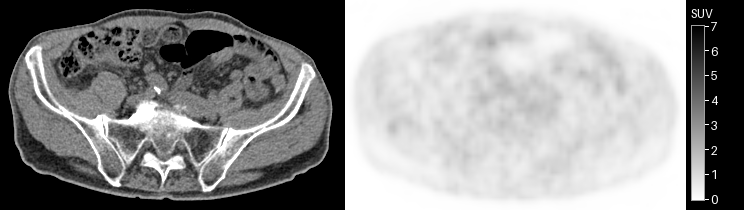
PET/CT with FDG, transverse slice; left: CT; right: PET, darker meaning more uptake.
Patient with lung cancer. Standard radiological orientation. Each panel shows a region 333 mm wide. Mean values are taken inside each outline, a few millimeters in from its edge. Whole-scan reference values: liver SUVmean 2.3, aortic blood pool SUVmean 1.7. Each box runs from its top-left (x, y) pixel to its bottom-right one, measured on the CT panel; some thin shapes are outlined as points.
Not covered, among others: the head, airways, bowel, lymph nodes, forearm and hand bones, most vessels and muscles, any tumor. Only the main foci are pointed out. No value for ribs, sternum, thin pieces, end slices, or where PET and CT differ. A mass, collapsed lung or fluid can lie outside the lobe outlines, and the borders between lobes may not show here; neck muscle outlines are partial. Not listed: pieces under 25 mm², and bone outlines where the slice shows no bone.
The slice passes through the pelvis.
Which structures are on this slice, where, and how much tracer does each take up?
[{"structure": "left iliac artery", "location": "(231, 70) to (242, 81)"}, {"structure": "right iliac artery", "location": "(148, 76) to (165, 93)"}, {"structure": "left iliac vein", "location": "(170, 91) to (216, 118)", "uptake": "SUVmean 1.5, below the liver"}, {"structure": "right iliac vein", "location": "(126, 90) to (153, 105)"}, {"structure": "left deep back muscles", "location": "(170, 171) to (195, 190)", "uptake": "SUVmean 0.8"}, {"structure": "right deep back muscles", "location": "(126, 168) to (156, 189)", "uptake": "SUVmean 0.6"}, {"structure": "left gluteus maximus", "location": "(226, 173) to (259, 184)"}, {"structure": "right gluteus maximus", "location": "(69, 163) to (96, 176)"}, {"structure": "left gluteus medius", "location": "outline (314, 97) (321, 99) (324, 118) (318, 135) (307, 147) (262, 166) (234, 169) (236, 160) (254, 142) (298, 125)", "uptake": "SUVmean 0.7"}, {"structure": "right gluteus medius", "location": "(17, 91) to (93, 159)", "uptake": "SUVmean 0.9"}, {"structure": "left gluteus minimus", "location": "(276, 116) to (299, 130)"}, {"structure": "right gluteus minimus", "location": "(25, 73) to (32, 87)"}, {"structure": "left iliopsoas", "location": "(214, 83) to (287, 125)", "uptake": "SUVmean 0.8"}, {"structure": "right iliopsoas", "location": "(48, 71) to (124, 115)", "uptake": "SUVmean 0.8"}, {"structure": "left ilium", "location": "outline (303, 62) (309, 63) (315, 73) (292, 118) (250, 139) (213, 189) (203, 190) (199, 181) (200, 168) (222, 145) (228, 130) (245, 130) (276, 116) (287, 104)", "uptake": "SUVmean 1.0"}, {"structure": "right ilium", "location": "outline (36, 45) (41, 45) (45, 79) (55, 98) (68, 110) (88, 119) (95, 119) (99, 114) (104, 116) (101, 117) (102, 132) (124, 163) (119, 186) (113, 186) (100, 172) (93, 146) (79, 126) (48, 107) (37, 95) (25, 58)", "uptake": "SUVmean 1.0"}, {"structure": "sacrum", "location": "(103, 102) to (225, 167) and (142, 153) to (184, 181)", "uptake": "SUVmean 1.0"}]